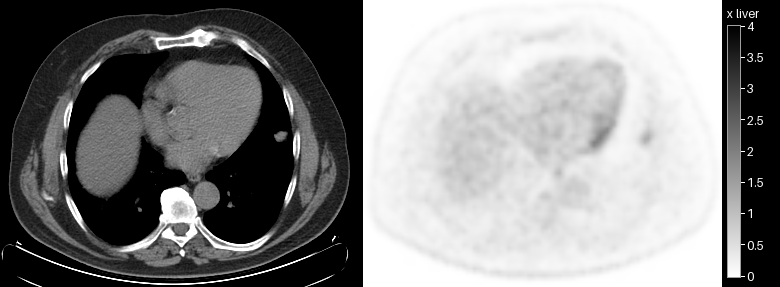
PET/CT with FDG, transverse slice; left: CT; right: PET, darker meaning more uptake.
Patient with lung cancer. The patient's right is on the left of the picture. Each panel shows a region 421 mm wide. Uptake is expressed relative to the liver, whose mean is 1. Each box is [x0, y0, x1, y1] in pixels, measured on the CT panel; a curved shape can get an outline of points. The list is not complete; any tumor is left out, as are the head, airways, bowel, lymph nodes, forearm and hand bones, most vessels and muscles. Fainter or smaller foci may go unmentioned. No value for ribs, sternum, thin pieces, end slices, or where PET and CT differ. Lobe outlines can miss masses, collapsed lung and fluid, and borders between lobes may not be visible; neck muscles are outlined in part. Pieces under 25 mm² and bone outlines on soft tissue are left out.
Lower chest and upper abdomen.
Anatomy and uptake:
Liver: [77, 96, 140, 191]; mean uptake on this slice 0.8 times the whole liver's mean
Left lower lobe: [204, 147, 292, 243]; mean uptake 0.3 times the liver's
Right lower lobe: [67, 136, 183, 244]; mean uptake 0.4 times the liver's
Right middle lobe: outline 159,53 165,53 165,56 142,83 139,106 127,95 111,91 96,101 76,136 69,135 70,115 79,92 88,77 106,60 123,55; mean uptake 0.3 times the liver's
Left upper lobe: [238, 57, 292, 149]; mean uptake 0.3 times the liver's
Myocardium: outline 233,68 245,68 256,75 261,98 256,118 247,135 234,148 221,152 219,147 240,128 250,109 252,89 248,80 242,76 230,77 208,111 201,112 195,107 215,80; mean uptake 1.2 times the liver's
Left atrium: [167, 131, 218, 170]; mean uptake 0.8 times the liver's
Right atrium: [142, 90, 168, 143]; mean uptake 0.7 times the liver's
Left ventricle: [192, 77, 251, 147]; mean uptake 0.8 times the liver's
Right ventricle: [159, 61, 228, 106]; mean uptake 0.7 times the liver's
Aorta: [193, 181, 219, 209] and [168, 112, 185, 129]; mean uptake 0.7 times the liver's
Left deep back muscles: [186, 241, 222, 258]; mean uptake 0.3 times the liver's
Right deep back muscles: [142, 241, 176, 258]; mean uptake 0.4 times the liver's
Right scapula: [44, 194, 52, 200]
Sternum: [156, 32, 197, 49]
Vertebrae (parts of three levels): outline 177,192 186,193 195,207 196,214 192,224 196,232 192,235 187,235 191,224 186,215 188,207 191,212 193,209 186,199 178,194 172,204 166,201 168,196 and [163, 202, 187, 223] and [163, 229, 172, 234] and [162, 235, 190, 246] and [180, 250, 183, 255]
Right ribs: [81, 63, 99, 82] and [64, 103, 71, 128] and [60, 154, 67, 177] and [67, 197, 85, 231] and outline 161,216 165,221 165,226 152,242 144,248 122,250 149,236 158,227
Left ribs: [246, 47, 269, 67] and [283, 90, 292, 115] and [293, 134, 299, 159] and [284, 179, 295, 205] and outline 198,218 215,237 228,243 245,245 269,236 252,249 218,247 198,229